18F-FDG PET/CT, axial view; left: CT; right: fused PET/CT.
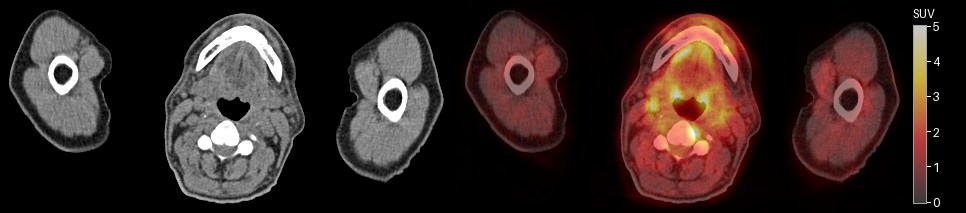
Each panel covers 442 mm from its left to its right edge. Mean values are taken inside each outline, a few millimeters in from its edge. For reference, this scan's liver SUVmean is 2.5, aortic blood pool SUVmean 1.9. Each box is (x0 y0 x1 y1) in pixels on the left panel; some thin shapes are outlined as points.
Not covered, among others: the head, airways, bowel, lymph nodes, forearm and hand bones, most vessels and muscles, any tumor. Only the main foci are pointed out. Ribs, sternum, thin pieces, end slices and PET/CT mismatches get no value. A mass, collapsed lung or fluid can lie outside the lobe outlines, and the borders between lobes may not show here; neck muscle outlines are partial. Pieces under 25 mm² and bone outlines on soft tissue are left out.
Level of the middle cervical spine.
[{"structure": "left humerus", "location": "(378 78 406 122)", "uptake": "mean SUV 0.5"}, {"structure": "right humerus", "location": "(48 54 77 94)", "uptake": "mean SUV 0.5"}, {"structure": "cervical vertebrae (parts of two levels)", "location": "(214 121 237 143) and (211 131 222 143) and (198 136 210 149) and (229 136 237 144) and (238 141 251 150) and (238 150 250 154)"}]
Focal uptake at the level of the middle of the neck, left of the midline, next to the spine, at (234 126 243 139): peak above the display maximum of SUV 5. There is a focus of increased uptake at the level of the middle of the neck, near the midline, in front of the spine (peak above the display maximum of SUV 5), at (214 87 225 101). Focal uptake at the level of the middle of the neck, over 4 cm in front of the spine, near the midline, at (217 45 236 62): SUV up to 4.8 here. A focus of increased uptake lies at the level of the middle of the neck, left of the midline, in front of the spine, at (242 91 252 108); SUV up to 4.7 here. Focal uptake at the level of the middle of the neck, over 4 cm in front of the spine, at (245 43 253 56): SUV up to 4.1 here. Uptake next to a vertebra can come from degenerative change or muscle, though infection, inflammation or a tumor can look alike.